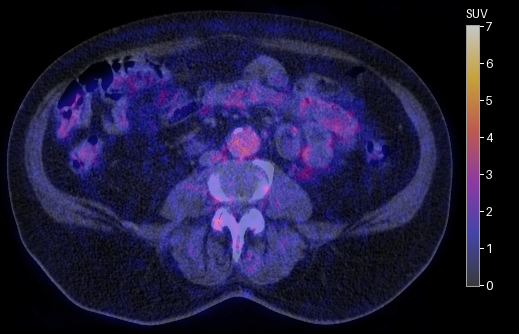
18F-FDG PET/CT, axial slice; PET fused with CT.
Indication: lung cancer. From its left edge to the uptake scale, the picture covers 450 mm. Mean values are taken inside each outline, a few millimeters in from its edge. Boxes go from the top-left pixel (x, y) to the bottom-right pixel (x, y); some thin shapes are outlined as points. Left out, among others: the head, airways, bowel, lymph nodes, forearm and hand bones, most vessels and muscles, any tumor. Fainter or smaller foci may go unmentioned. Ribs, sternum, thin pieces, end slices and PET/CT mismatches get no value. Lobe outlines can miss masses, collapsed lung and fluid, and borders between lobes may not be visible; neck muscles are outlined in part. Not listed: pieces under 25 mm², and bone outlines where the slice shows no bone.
The slice passes through the abdomen.
Aorta, (226, 128) to (259, 156), SUVmean about 2.8. The inferior vena cava is at (199, 150) to (221, 166), SUVmean about 1.8. Left deep back muscles (245, 231) to (305, 283): SUVmean about 1.2. Right deep back muscles, (174, 228) to (228, 283), SUVmean about 1.0. Left psoas (271, 171) to (308, 219): SUVmean about 1.3. Right psoas (165, 173) to (205, 218): SUVmean about 1.2. The vertebrae (parts of two levels) are at (254, 160) to (273, 181) and (209, 176) to (225, 199) and (256, 185) to (265, 198) and (211, 208) to (225, 229) and (251, 210) to (264, 232) and outline (223, 213) (233, 217) (236, 224) (248, 214) (252, 214) (256, 220) (255, 226) (246, 227) (242, 233) (241, 253) (236, 260) (233, 255) (233, 234) (228, 225) (223, 224) (221, 229) (217, 229), SUVmean about 1.8.